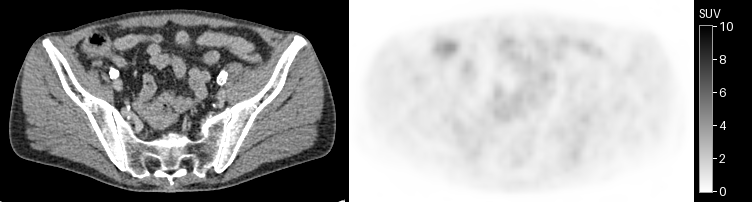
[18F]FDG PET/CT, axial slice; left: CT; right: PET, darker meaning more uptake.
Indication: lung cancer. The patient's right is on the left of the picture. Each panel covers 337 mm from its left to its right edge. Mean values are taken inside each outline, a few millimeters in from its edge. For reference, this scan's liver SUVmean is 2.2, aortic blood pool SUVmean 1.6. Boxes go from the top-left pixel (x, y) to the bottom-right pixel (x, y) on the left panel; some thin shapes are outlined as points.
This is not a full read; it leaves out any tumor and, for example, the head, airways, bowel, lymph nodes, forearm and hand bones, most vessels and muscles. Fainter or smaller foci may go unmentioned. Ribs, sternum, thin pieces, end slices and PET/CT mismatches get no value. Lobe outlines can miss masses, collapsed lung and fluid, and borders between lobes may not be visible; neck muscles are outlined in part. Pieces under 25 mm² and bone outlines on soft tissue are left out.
Pelvis.
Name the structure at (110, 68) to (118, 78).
Right iliac artery.
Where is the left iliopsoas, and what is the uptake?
At (225, 42) to (289, 101); SUVmean 0.9.
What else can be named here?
Left iliac artery: (217, 71) to (226, 84)
Right gluteus medius: outline (30, 62) (35, 62) (39, 68) (47, 93) (60, 107) (86, 123) (95, 133) (96, 143) (90, 143) (75, 133) (39, 126) (31, 121) (23, 99) (23, 74); SUVmean 0.9
Left gluteus maximus: outline (299, 130) (310, 130) (313, 134) (312, 141) (303, 149) (268, 159) (232, 178) (225, 176) (248, 151); SUVmean 0.6
Right gluteus minimus: outline (40, 51) (46, 54) (59, 84) (81, 108) (82, 115) (73, 112) (51, 92) (40, 69); SUVmean 0.8
Left gluteus medius: outline (310, 60) (315, 63) (320, 82) (320, 102) (315, 115) (245, 146) (248, 134) (257, 123) (294, 95) (301, 84) (302, 71); SUVmean 0.8
Left deep back muscles: (182, 176) to (195, 183)
Sacrum: (114, 112) to (230, 184); SUVmean 1.1
Right gluteus maximus: outline (30, 127) (44, 128) (78, 140) (110, 160) (126, 179) (36, 146) (28, 136); SUVmean 0.6
Right iliac vein: (113, 79) to (123, 90)
Left gluteus minimus: outline (301, 50) (306, 51) (307, 61) (292, 93) (280, 106) (262, 112) (284, 86) (291, 62); SUVmean 0.9
Right iliopsoas: outline (63, 48) (72, 51) (88, 70) (106, 79) (109, 98) (99, 98) (77, 81); SUVmean 0.9
Right deep back muscles: (145, 176) to (166, 184)
Left iliac vein: (216, 88) to (226, 101)
Left ilium: outline (297, 35) (305, 39) (305, 45) (294, 55) (282, 88) (257, 113) (231, 163) (222, 172) (217, 172) (215, 167) (223, 149) (232, 107) (247, 101) (263, 88); SUVmean 1.3
Right ilium: outline (43, 39) (48, 39) (61, 53) (71, 74) (86, 92) (110, 105) (122, 152) (119, 167) (109, 158) (85, 110) (63, 88) (59, 73) (43, 46); SUVmean 1.2